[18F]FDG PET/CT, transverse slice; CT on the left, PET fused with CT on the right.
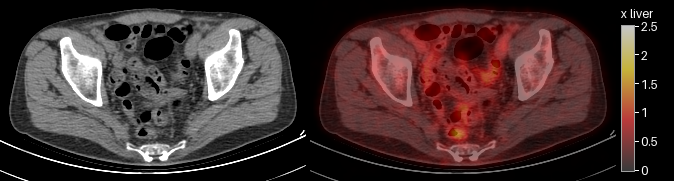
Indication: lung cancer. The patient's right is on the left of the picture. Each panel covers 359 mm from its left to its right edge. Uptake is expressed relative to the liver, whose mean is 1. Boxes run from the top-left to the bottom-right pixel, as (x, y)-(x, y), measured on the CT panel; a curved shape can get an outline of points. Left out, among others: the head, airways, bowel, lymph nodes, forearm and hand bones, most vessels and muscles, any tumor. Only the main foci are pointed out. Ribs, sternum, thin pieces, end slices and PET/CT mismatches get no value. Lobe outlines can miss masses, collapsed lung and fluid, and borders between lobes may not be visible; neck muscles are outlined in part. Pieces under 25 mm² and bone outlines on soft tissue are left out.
The slice passes through the pelvis.
[{"structure": "left external iliac or femoral artery", "location": "(193, 32)-(200, 41)"}, {"structure": "right external iliac or femoral artery", "location": "(96, 35)-(103, 42)"}, {"structure": "left external iliac vein", "location": "(185, 39)-(196, 58)"}, {"structure": "right external iliac vein", "location": "(103, 40)-(114, 53)"}, {"structure": "left gluteus maximus", "location": "outline (269, 96) (274, 96) (277, 100) (276, 112) (270, 119) (233, 129) (199, 148) (192, 145) (195, 137) (225, 111)", "uptake": "about 0.3 x liver"}, {"structure": "right gluteus maximus", "location": "outline (30, 100) (48, 109) (78, 114) (95, 121) (112, 133) (124, 151) (115, 152) (79, 136) (38, 126) (28, 111)", "uptake": "about 0.3 x liver"}, {"structure": "left gluteus medius", "location": "outline (265, 41) (272, 45) (278, 61) (276, 89) (260, 98) (230, 103) (235, 94) (260, 75) (263, 66) (262, 44)", "uptake": "about 0.3 x liver"}, {"structure": "right gluteus medius", "location": "(26, 56)-(59, 107)", "uptake": "about 0.3 x liver"}, {"structure": "left gluteus minimus", "location": "outline (250, 36) (258, 41) (258, 65) (245, 84) (231, 93) (247, 61) (247, 39)", "uptake": "about 0.3 x liver"}, {"structure": "right gluteus minimus", "location": "outline (46, 48) (52, 52) (58, 74) (76, 97) (63, 94) (46, 76) (42, 67) (42, 53)", "uptake": "about 0.3 x liver"}, {"structure": "left iliopsoas muscle", "location": "(198, 19)-(247, 56)", "uptake": "about 0.3 x liver"}, {"structure": "right iliopsoas muscle", "location": "(53, 30)-(101, 58)", "uptake": "about 0.4 x liver"}, {"structure": "left iliac bone", "location": "(205, 30)-(242, 99)", "uptake": "about 0.5 x liver"}, {"structure": "right iliac bone and acetabulum", "location": "(60, 38)-(101, 106)", "uptake": "about 0.5 x liver"}, {"structure": "sacrum", "location": "(127, 141)-(184, 161)", "uptake": "about 0.4 x liver"}]